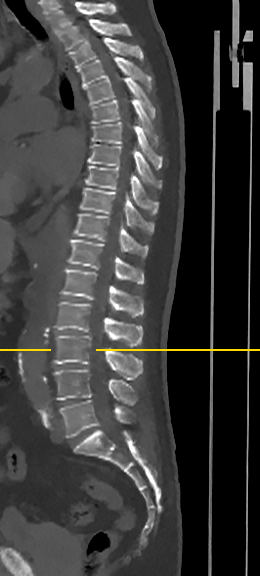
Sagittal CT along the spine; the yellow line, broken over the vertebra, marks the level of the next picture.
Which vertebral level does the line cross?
The line runs through the body of L3.
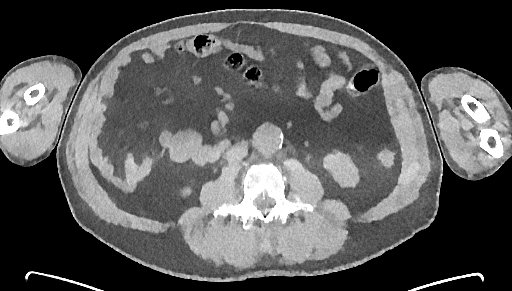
CT, axial slice, soft-tissue window.
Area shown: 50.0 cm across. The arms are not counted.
Body composition at L3:
Visceral fat: 324 cm²
Skeletal muscle: 190 cm², mean density 42 HU
Subcutaneous fat: 142 cm², mean density -92 HU